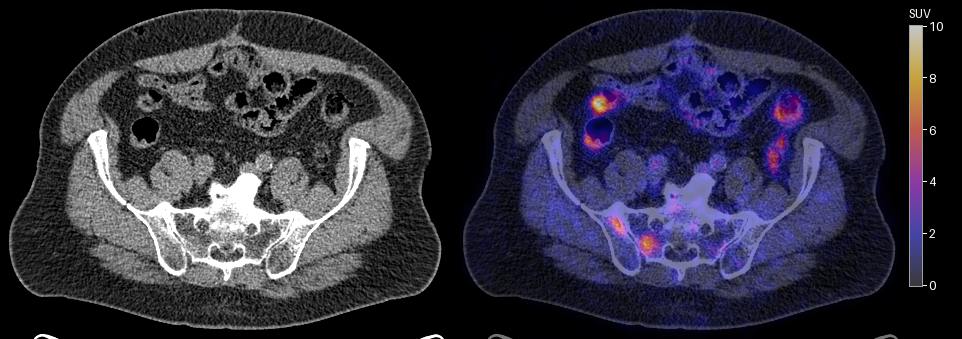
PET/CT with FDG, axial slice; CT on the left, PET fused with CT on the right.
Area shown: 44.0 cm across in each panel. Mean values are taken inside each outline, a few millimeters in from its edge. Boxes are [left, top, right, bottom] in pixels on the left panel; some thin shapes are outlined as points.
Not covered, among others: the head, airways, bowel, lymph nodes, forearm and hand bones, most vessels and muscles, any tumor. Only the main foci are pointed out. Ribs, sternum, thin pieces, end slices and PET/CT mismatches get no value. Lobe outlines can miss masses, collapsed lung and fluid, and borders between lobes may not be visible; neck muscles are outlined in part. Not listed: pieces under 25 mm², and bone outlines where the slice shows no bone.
Pelvic level.
Outlined structures:
Left iliac artery: [256, 153, 272, 171]; SUVmean about 2.5
Right iliac artery: [194, 155, 212, 168]
Left iliac vein: [240, 163, 261, 179]
Right iliac vein: [193, 166, 205, 185]
Left deep back muscles: [234, 267, 262, 286]; SUVmean about 0.7
Right deep back muscles: [188, 264, 221, 285]; SUVmean about 0.8
Left gluteus maximus: [282, 253, 359, 293]; SUVmean about 0.8
Right gluteus maximus: [88, 244, 162, 283]; SUVmean about 0.9
Left gluteus medius: [305, 163, 389, 259]; SUVmean about 1.2
Right gluteus medius: [66, 166, 151, 252]; SUVmean about 1.4
Left iliopsoas: [269, 147, 349, 212]; SUVmean about 1.1
Right iliopsoas: [109, 152, 192, 206]; SUVmean about 1.0
Left ilium: outline 351,137 369,144 365,149 364,169 358,186 341,208 308,235 295,268 279,277 269,276 266,263 271,262 280,241 293,225 296,219 293,212 315,220 332,209 345,194 350,183; SUVmean about 1.3
Right ilium: outline 100,129 107,132 105,135 105,145 107,146 108,169 110,170 111,182 122,196 143,210 153,209 157,204 162,203 163,201 168,204 164,210 165,217 167,218 173,236 179,241 179,260 181,261 181,265 184,267 185,264 184,271 181,274 173,274 165,269 164,266 160,265 156,244 154,243 146,224 127,206 123,205 112,196 112,193 100,177 99,169 97,168 96,155 92,151 88,142 89,135; SUVmean about 1.4 away from the focus
Sacrum: [165, 186, 295, 280]; SUVmean about 1.7 away from the focus
Focal uptake in the sacrum, at [186, 235, 204, 254]: peak SUV 7.2 in this picture. A focus of increased uptake lies in the right ilium, at [156, 217, 170, 233]; peak SUV 6.6 in this picture.
There is also increased uptake at [136, 94, 160, 115], [319, 106, 346, 121], [314, 150, 324, 169], [130, 135, 145, 149], [323, 137, 330, 147] and [339, 99, 343, 105] (highest among them: peak over SUV 10, where the scale ends), outside the named organs.